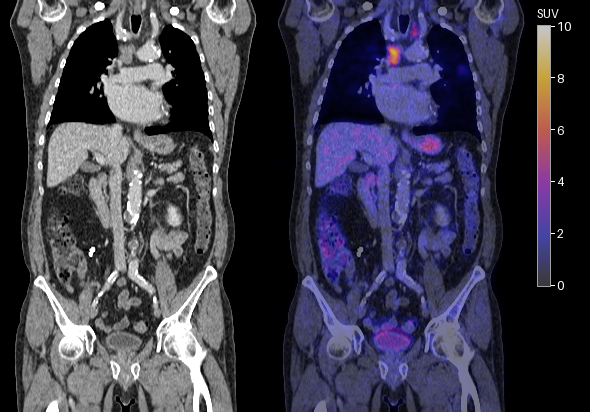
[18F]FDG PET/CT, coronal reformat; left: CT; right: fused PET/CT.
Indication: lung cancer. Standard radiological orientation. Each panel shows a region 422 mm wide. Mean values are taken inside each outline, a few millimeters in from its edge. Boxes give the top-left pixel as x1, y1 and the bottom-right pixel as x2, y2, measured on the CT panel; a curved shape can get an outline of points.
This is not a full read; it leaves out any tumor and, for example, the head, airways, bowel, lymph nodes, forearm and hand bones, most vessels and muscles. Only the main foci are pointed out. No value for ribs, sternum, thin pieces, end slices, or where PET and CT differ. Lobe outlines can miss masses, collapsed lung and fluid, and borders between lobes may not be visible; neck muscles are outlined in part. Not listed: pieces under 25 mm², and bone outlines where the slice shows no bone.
The plane lies in the middle of the trunk.
Structures:
Left adrenal gland: x1=154 y1=178 x2=162 y2=184
Urinary bladder: x1=105 y1=331 x2=140 y2=349; peak SUV 3.6 in this picture
Gallbladder: x1=80 y1=161 x2=92 y2=169
Left kidney: x1=166 y1=204 x2=180 y2=226
Liver: x1=46 y1=124 x2=128 y2=186; SUVmean 2.2
Left lower lobe: outline 198,88 204,88 206,92 206,119 212,141 206,134 198,130 171,130 160,134 147,134 145,132 146,127 164,127 170,124 171,112 180,109 187,100 188,94; SUVmean 0.4
Right lower lobe: x1=48 y1=94 x2=113 y2=124; SUVmean 0.4
Right middle lobe: x1=56 y1=77 x2=106 y2=104; SUVmean 0.9
Left upper lobe: x1=159 y1=26 x2=204 y2=111; SUVmean 0.8
Right upper lobe: x1=62 y1=19 x2=116 y2=78; SUVmean 0.7
Pancreas: x1=161 y1=161 x2=181 y2=173; SUVmean 1.8
Stomach: x1=140 y1=137 x2=155 y2=151 and x1=157 y1=135 x2=173 y2=153
Left atrium: x1=109 y1=84 x2=159 y2=121; SUVmean 1.6
Aorta: x1=126 y1=169 x2=140 y2=222 and x1=137 y1=47 x2=156 y2=61 and x1=131 y1=242 x2=134 y2=246; SUVmean 1.5
Left iliac artery: outline 132,258 137,258 137,272 153,287 151,293 129,276 128,266 and x1=152 y1=298 x2=156 y2=306; SUVmean 1.6
Right iliac artery: outline 115,270 117,270 117,276 109,287 98,296 97,302 94,306 91,306 91,303 110,276 110,273
Left iliac vein: x1=154 y1=307 x2=160 y2=315
Left common iliac vein: x1=121 y1=262 x2=125 y2=271
Right iliac vein: x1=90 y1=307 x2=97 y2=317
Right common iliac vein: x1=114 y1=260 x2=120 y2=267
Inferior vena cava: x1=109 y1=161 x2=123 y2=259 and x1=108 y1=124 x2=122 y2=141; SUVmean 1.1
Portal and splenic vein: outline 87,146 89,146 98,154 101,154 104,157 104,164 100,164 96,160 95,154 90,149 88,149 and x1=157 y1=163 x2=162 y2=168
Pulmonary artery: x1=112 y1=64 x2=162 y2=81; SUVmean 1.4
Left gluteus medius: x1=206 y1=281 x2=220 y2=332; SUVmean 1.0
Right gluteus medius: x1=26 y1=300 x2=39 y2=334; SUVmean 0.9
Left gluteus minimus: x1=194 y1=288 x2=207 y2=336; SUVmean 0.8
Right gluteus minimus: x1=38 y1=290 x2=51 y2=329; SUVmean 0.7
Left iliopsoas: x1=155 y1=262 x2=203 y2=315; SUVmean 0.6
Right iliopsoas: x1=52 y1=285 x2=90 y2=325 and x1=53 y1=360 x2=66 y2=375; SUVmean 0.9
Left ilium and acetabulum: outline 207,266 212,266 212,269 215,270 215,278 201,288 188,318 189,329 173,330 165,338 163,336 160,339 157,351 157,328 160,322 164,318 173,315 187,301 193,290 199,286; SUVmean 1.2
Left pubic bone: x1=131 y1=361 x2=139 y2=379; SUVmean 1.6
Right ilium and acetabulum: outline 38,275 42,275 45,284 50,288 52,295 69,321 77,326 89,326 92,330 95,335 95,345 90,353 88,353 84,344 81,345 75,338 63,334 56,321 55,311 46,292 34,284 34,279; SUVmean 1.3
Right pubic bone: x1=110 y1=361 x2=119 y2=379
Left clavicle: x1=170 y1=7 x2=177 y2=14
Right clavicle: x1=95 y1=2 x2=103 y2=10
Left femur: x1=163 y1=328 x2=211 y2=411; SUVmean 0.6
Right femur: x1=59 y1=335 x2=83 y2=359 and x1=46 y1=399 x2=58 y2=411; SUVmean 0.6
Left humerus: x1=207 y1=0 x2=234 y2=23; SUVmean 0.4
Right humerus: x1=38 y1=0 x2=65 y2=21; SUVmean 0.5
Right ribs: x1=93 y1=17 x2=103 y2=21 and x1=77 y1=26 x2=84 y2=33 and x1=67 y1=41 x2=72 y2=48 and x1=61 y1=60 x2=64 y2=66 and x1=55 y1=79 x2=59 y2=87 and x1=49 y1=96 x2=54 y2=104 and x1=45 y1=112 x2=50 y2=123 and x1=39 y1=135 x2=43 y2=143 and x1=38 y1=161 x2=41 y2=168 and x1=39 y1=185 x2=43 y2=192
Left ribs: x1=173 y1=24 x2=183 y2=29 and x1=191 y1=37 x2=197 y2=42 and x1=199 y1=54 x2=203 y2=61 and x1=204 y1=73 x2=208 y2=81 and x1=207 y1=92 x2=211 y2=98 and x1=208 y1=107 x2=212 y2=115 and x1=209 y1=122 x2=212 y2=130 and x1=213 y1=140 x2=217 y2=151 and x1=213 y1=163 x2=217 y2=171 and x1=213 y1=187 x2=215 y2=194
Focal uptake in the chest, right of the midline, next to the pulmonary artery and the right upper lobe, at x1=118 y1=45 x2=132 y2=65: peak SUV 8.4 in this picture. Focal uptake in the chest, near the midline, at x1=142 y1=22 x2=150 y2=36: peak SUV 4.8 in this picture.